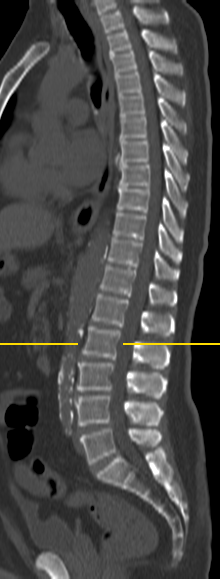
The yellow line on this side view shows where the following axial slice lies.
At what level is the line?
Level: L2.
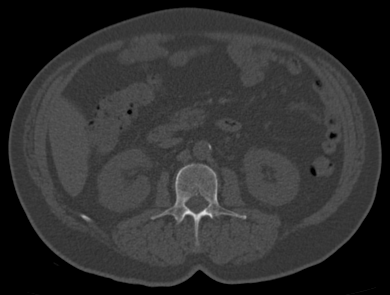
CT, axial slice, bone window.
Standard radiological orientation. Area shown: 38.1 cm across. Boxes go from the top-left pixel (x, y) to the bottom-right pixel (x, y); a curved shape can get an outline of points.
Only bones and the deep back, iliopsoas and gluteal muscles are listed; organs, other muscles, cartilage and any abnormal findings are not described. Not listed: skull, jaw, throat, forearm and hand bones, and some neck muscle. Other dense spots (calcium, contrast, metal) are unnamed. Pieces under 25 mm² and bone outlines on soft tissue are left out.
On this slice:
L2 vertebra: outline (190, 164) (212, 168) (219, 206) (246, 216) (202, 215) (196, 230) (198, 244) (192, 215) (185, 215) (178, 223) (172, 214) (151, 218) (176, 203) (177, 172)
Right 12th rib: (80, 215) to (89, 220)
Left deep back muscles: (202, 218) to (272, 261)
Right deep back muscles: (119, 221) to (192, 261)
Left psoas: (222, 168) to (241, 204)
Right psoas: (156, 173) to (169, 204)